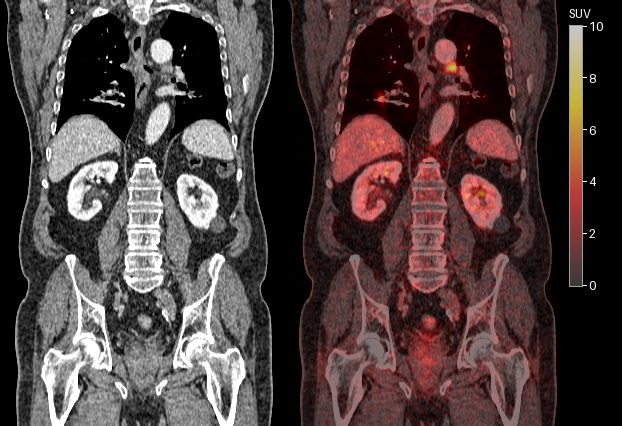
[18F]FDG PET/CT, coronal view; left: CT; right: fused PET/CT.
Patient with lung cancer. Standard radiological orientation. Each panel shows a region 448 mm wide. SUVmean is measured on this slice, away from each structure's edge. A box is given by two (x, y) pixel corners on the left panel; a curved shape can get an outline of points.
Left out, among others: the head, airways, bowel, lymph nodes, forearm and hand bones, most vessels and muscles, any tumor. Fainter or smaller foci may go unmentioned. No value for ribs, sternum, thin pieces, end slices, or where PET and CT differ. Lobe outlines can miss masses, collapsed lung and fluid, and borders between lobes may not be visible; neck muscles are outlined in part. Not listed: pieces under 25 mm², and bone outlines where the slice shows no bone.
The plane lies in the back part of the trunk.
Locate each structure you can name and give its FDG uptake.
[{"structure": "right adrenal", "location": "(110, 145)-(119, 155)"}, {"structure": "left kidney", "location": "(176, 173)-(217, 228)", "uptake": "mean SUV 3.0"}, {"structure": "right kidney", "location": "(67, 161)-(116, 220)", "uptake": "mean SUV 3.2"}, {"structure": "liver", "location": "(48, 114)-(119, 181)", "uptake": "mean SUV 3.0"}, {"structure": "lower lobe of the left lung", "location": "(169, 73)-(228, 138)", "uptake": "mean SUV 0.6"}, {"structure": "lower lobe of the right lung", "location": "(56, 73)-(133, 140) and (104, 96)-(114, 100)", "uptake": "mean SUV 0.5"}, {"structure": "upper lobe of the left lung", "location": "(161, 11)-(221, 82)", "uptake": "mean SUV 0.5"}, {"structure": "upper lobe of the right lung", "location": "(65, 15)-(127, 82)", "uptake": "mean SUV 0.6"}, {"structure": "spleen", "location": "(182, 120)-(233, 159)", "uptake": "mean SUV 2.4"}, {"structure": "aorta", "location": "(145, 103)-(170, 144) and (150, 39)-(171, 63)", "uptake": "mean SUV 2.1"}, {"structure": "left iliac vein", "location": "(154, 289)-(175, 314)", "uptake": "mean SUV 1.7"}, {"structure": "right iliac vein", "location": "(116, 293)-(119, 301)"}, {"structure": "pulmonary artery", "location": "(164, 68)-(184, 78)"}, {"structure": "left gluteus medius", "location": "(220, 265)-(248, 342)", "uptake": "mean SUV 0.8"}, {"structure": "right gluteus medius", "location": "(39, 263)-(67, 354)", "uptake": "mean SUV 0.8"}, {"structure": "left gluteus minimus", "location": "(211, 297)-(226, 346)", "uptake": "mean SUV 1.0"}, {"structure": "right gluteus minimus", "location": "outline (70, 295) (74, 295) (77, 306) (74, 335) (71, 341) (62, 344) (58, 348) (53, 348) (54, 343) (58, 342) (65, 333) (68, 316) (68, 297)", "uptake": "mean SUV 0.9"}, {"structure": "left psoas muscle", "location": "(162, 190)-(187, 269)", "uptake": "mean SUV 0.9"}, {"structure": "left iliopsoas muscle", "location": "(183, 270)-(208, 303)", "uptake": "mean SUV 0.9"}, {"structure": "right psoas muscle", "location": "(100, 190)-(124, 273)", "uptake": "mean SUV 1.0"}, {"structure": "right iliopsoas muscle", "location": "(76, 268)-(102, 301)", "uptake": "mean SUV 0.8"}, {"structure": "left iliac bone and acetabulum", "location": "outline (215, 253) (223, 255) (225, 260) (218, 270) (218, 279) (211, 300) (209, 331) (213, 342) (209, 344) (195, 342) (188, 349) (192, 367) (174, 367) (173, 360) (183, 326) (183, 312) (186, 306) (207, 294) (212, 284) (208, 268)", "uptake": "mean SUV 1.1"}, {"structure": "left ischiopubic ramus", "location": "(156, 379)-(166, 395)"}, {"structure": "right iliac bone and acetabulum", "location": "outline (70, 253) (74, 257) (74, 275) (80, 290) (90, 300) (99, 304) (103, 310) (103, 327) (111, 362) (109, 371) (104, 367) (98, 369) (92, 365) (97, 351) (90, 342) (73, 341) (73, 336) (78, 326) (78, 306) (65, 260) (66, 255)", "uptake": "mean SUV 1.0"}, {"structure": "right ischiopubic ramus and ischium", "location": "(116, 381)-(126, 397)"}, {"structure": "sacrum", "location": "(124, 276)-(162, 292)", "uptake": "mean SUV 1.6"}, {"structure": "left femur", "location": "(185, 340)-(244, 425)", "uptake": "mean SUV 0.7"}, {"structure": "right femur", "location": "(41, 338)-(99, 425)", "uptake": "mean SUV 0.7"}, {"structure": "right humerus", "location": "(42, 0)-(50, 3)"}, {"structure": "left scapula", "location": "(243, 75)-(247, 91)"}, {"structure": "vertebrae (parts of 8 levels)", "location": "(127, 0)-(151, 10) and (133, 11)-(148, 23) and (140, 158)-(149, 160) and (130, 163)-(158, 181) and (127, 188)-(162, 204) and (127, 208)-(162, 226) and (127, 231)-(159, 249) and (125, 251)-(160, 271)", "uptake": "mean SUV 1.8"}, {"structure": "right ribs", "location": "(92, 9)-(105, 16) and (72, 24)-(80, 31) and (63, 39)-(69, 50) and (58, 56)-(65, 65) and (56, 71)-(63, 82) and (56, 86)-(61, 97) and (54, 103)-(58, 113) and (51, 122)-(55, 134) and (46, 146)-(50, 159) and (42, 178)-(46, 187)"}, {"structure": "left ribs", "location": "(171, 4)-(189, 12) and (202, 15)-(212, 22) and (216, 24)-(222, 33) and (219, 38)-(225, 46) and (220, 53)-(226, 61) and (222, 68)-(227, 78) and (225, 86)-(229, 97) and (226, 109)-(231, 121) and (232, 135)-(236, 147) and (237, 169)-(241, 179) and (230, 214)-(234, 217)"}]
On PET there is increased uptake at (181, 193)-(185, 198), (183, 184)-(187, 187) and (190, 191)-(200, 196), in or next to the left kidney (highest among them: SUV up to 6.0 here). Increased uptake in or close to the right kidney lies at (100, 167)-(104, 174); SUV up to 5.1 here.
There is a focus of increased uptake at the edge of the pulmonary artery (SUV up to 7.0 here), at (162, 62)-(171, 70). Focal uptake in the chest, right of the midline, at (95, 94)-(97, 100): SUV up to 4.4 here.